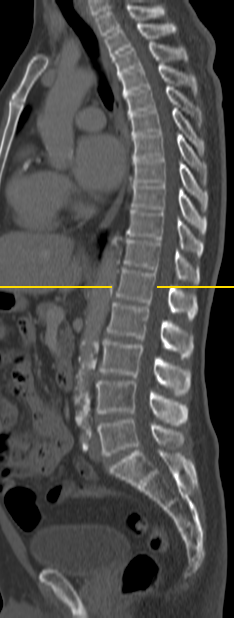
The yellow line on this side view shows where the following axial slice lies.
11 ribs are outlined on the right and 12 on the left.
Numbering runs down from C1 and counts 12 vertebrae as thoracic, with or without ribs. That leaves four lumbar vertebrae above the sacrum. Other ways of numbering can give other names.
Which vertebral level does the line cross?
The line runs through the body of T12.
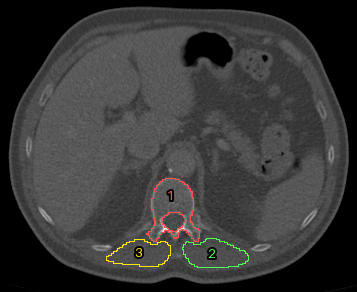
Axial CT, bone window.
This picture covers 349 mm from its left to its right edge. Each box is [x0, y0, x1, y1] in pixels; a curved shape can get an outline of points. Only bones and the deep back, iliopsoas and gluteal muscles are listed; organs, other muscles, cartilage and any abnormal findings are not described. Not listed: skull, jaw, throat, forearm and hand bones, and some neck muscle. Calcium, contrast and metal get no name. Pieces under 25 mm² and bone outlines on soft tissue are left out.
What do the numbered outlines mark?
1: T12
2: left paraspinal muscles
3: right paraspinal muscles
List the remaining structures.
Left rib 8: [317, 101, 325, 118]
Left rib 9: [328, 145, 333, 161]
Left rib 10: [302, 208, 316, 226]
Left rib 11: [251, 244, 270, 250]
Right rib 8: [40, 88, 50, 104]
Right rib 9: [26, 136, 31, 155]
Right rib 10: [39, 207, 51, 223]
Right rib 11: [91, 245, 110, 250]